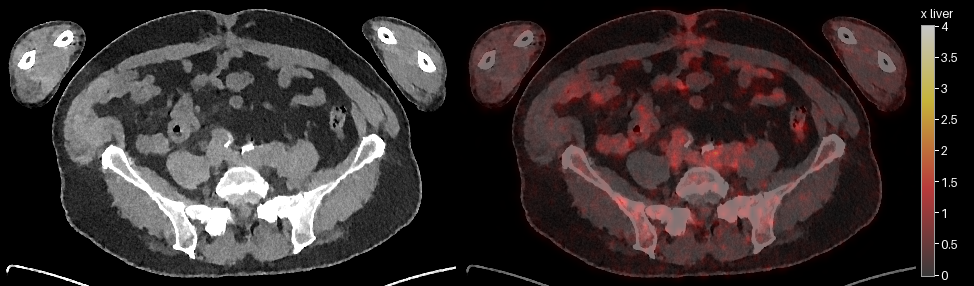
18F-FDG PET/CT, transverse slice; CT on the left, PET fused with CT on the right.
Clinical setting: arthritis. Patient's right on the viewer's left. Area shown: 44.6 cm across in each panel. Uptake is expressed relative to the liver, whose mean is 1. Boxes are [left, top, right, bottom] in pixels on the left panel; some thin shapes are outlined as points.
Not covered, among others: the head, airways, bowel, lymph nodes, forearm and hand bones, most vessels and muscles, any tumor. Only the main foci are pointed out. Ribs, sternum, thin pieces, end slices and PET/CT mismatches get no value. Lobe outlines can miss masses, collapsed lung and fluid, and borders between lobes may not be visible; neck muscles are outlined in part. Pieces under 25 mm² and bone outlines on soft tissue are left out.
The slice passes through the pelvis.
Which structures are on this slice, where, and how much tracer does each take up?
| Structure | Location | Uptake |
|---|---|---|
| left iliac artery | [242, 142, 286, 163] | mean uptake 0.8 times the liver's |
| right iliac artery | [212, 129, 232, 146] | mean uptake 0.9 times the liver's |
| left iliac vein | [221, 149, 266, 169] | mean uptake 0.9 times the liver's |
| right common iliac vein | [205, 142, 221, 168] | mean uptake 1.0 times the liver's |
| left deep back muscles | [253, 226, 286, 258] | mean uptake 0.3 times the liver's |
| right deep back muscles | [201, 227, 243, 262] | mean uptake 0.3 times the liver's |
| left gluteus maximus | [327, 230, 343, 240] | - |
| right gluteus maximus | [144, 241, 171, 254] | - |
| left gluteus medius | [316, 161, 378, 229] | mean uptake 0.2 times the liver's |
| right gluteus medius | [104, 173, 172, 237] | mean uptake 0.2 times the liver's |
| left iliopsoas | [273, 142, 358, 186] | mean uptake 0.2 times the liver's |
| right psoas | [169, 152, 208, 186] | mean uptake 0.1 times the liver's |
| right iliacus | outline 130,159 161,176 175,189 178,197 170,197 153,188 133,168 | mean uptake 0.1 times the liver's |
| left ilium | outline 369,134 378,134 385,141 381,156 346,176 319,200 312,220 315,240 294,253 293,226 289,217 299,208 306,192 336,180 351,167 363,137 | mean uptake 0.5 times the liver's |
| right ilium | outline 108,144 121,148 132,170 154,192 182,204 182,210 195,230 193,257 173,248 176,243 173,223 156,201 146,191 102,165 102,151 | mean uptake 0.6 times the liver's |
| sacrum | [257, 194, 302, 219] and [185, 204, 229, 226] | mean uptake 0.5 times the liver's |
| vertebra | [214, 168, 268, 194] and [213, 221, 224, 234] | mean uptake 0.5 times the liver's |